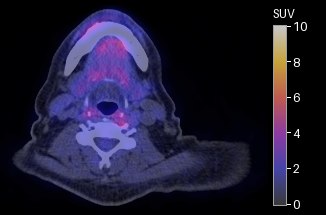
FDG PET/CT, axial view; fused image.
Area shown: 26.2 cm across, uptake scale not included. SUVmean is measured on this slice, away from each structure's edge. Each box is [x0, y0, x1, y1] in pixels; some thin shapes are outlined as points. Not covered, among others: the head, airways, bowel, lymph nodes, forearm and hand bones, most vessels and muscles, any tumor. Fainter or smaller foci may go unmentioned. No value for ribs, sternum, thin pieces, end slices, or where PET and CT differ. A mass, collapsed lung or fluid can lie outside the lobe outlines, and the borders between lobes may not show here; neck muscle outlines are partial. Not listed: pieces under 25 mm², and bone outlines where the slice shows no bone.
Level of the middle cervical spine.
[{"structure": "left deep back muscles (part)", "location": "[116, 163, 121, 168]"}, {"structure": "cervical vertebra", "location": "outline 87,121 118,126 126,123 127,128 122,128 120,133 124,135 135,129 127,135 135,145 116,149 107,157 109,166 99,168 102,157 98,150 79,142 76,137 82,131 79,124 87,127"}]
Increased uptake at the level of the middle of the neck, over 4 cm in front of the spine, near the midline covers [76, 37, 130, 94] (peak SUV 4.7 in this picture). A focus of increased uptake lies at the level of the middle of the neck, left of the midline, next to the spine, at [109, 109, 130, 127]; peak SUV 4.7 in this picture. A focus of increased uptake lies at the level of the middle of the neck, over 4 cm in front of the spine, at [78, 15, 111, 39]; peak SUV 3.8 in this picture. Focal uptake at the level of the middle of the neck, right of the midline, next to the spine, at [81, 105, 100, 119]: peak SUV 3.7 in this picture. A focus of increased uptake lies at the level of the middle of the neck, left of the midline, in front of the spine, at [137, 90, 140, 96]; peak SUV 2.7 in this picture.